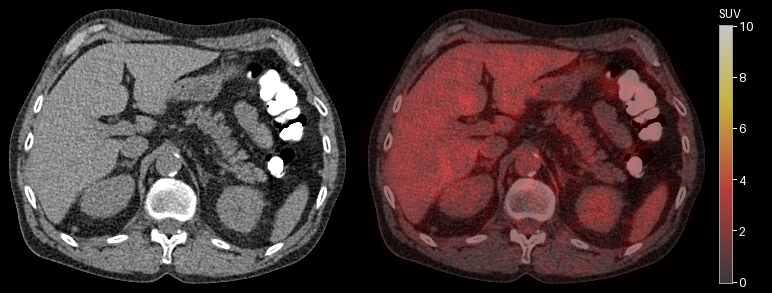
PET/CT with FDG, transverse slice; left: CT; right: fused PET/CT.
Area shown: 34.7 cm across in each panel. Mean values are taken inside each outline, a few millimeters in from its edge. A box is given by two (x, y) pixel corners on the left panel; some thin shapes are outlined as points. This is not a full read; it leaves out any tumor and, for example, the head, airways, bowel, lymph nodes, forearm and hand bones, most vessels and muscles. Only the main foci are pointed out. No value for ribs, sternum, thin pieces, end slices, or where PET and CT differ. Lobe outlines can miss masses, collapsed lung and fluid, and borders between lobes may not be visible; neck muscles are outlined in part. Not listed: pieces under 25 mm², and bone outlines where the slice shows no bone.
Abdomen.
On this slice:
Left adrenal gland: (197, 164)-(216, 185)
Right adrenal gland: (118, 158)-(136, 167)
Left kidney: (217, 186)-(263, 231); SUVmean 2.1
Right kidney: (80, 174)-(134, 217); SUVmean 1.9
Liver: (29, 43)-(216, 222) and (137, 117)-(153, 131); SUVmean 2.4
Pancreas: outline (197, 104) (222, 115) (223, 125) (230, 129) (228, 136) (236, 141) (238, 149) (245, 151) (243, 162) (262, 169) (265, 179) (251, 182) (241, 179) (218, 150) (211, 135) (204, 133) (196, 122) (186, 122) (184, 112); SUVmean 1.8
Spleen: (271, 184)-(308, 242); SUVmean 2.1
Stomach: (169, 64)-(234, 100); SUVmean 1.6
Aorta: (155, 152)-(182, 174); SUVmean 2.2
Inferior vena cava: (120, 137)-(148, 157); SUVmean 1.8
Portal and splenic vein: (97, 120)-(137, 136) and (215, 158)-(234, 171); SUVmean 1.8
Left deep back muscles: (175, 240)-(251, 273); SUVmean 1.0
Right deep back muscles: (86, 238)-(160, 270); SUVmean 0.7
Vertebrae (parts of two levels): (146, 178)-(196, 220) and (151, 229)-(157, 240) and (181, 232)-(186, 242) and (155, 234)-(182, 262)
Right ribs: (34, 95)-(42, 111) and (24, 132)-(33, 148) and (24, 186)-(34, 207) and (60, 234)-(76, 245) and (107, 235)-(127, 242)
Left ribs: (314, 97)-(327, 114) and (323, 135)-(330, 151) and (317, 186)-(325, 207) and (212, 239)-(228, 248) and (266, 243)-(282, 254)